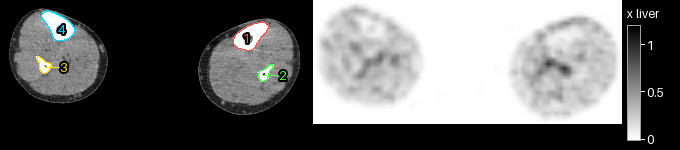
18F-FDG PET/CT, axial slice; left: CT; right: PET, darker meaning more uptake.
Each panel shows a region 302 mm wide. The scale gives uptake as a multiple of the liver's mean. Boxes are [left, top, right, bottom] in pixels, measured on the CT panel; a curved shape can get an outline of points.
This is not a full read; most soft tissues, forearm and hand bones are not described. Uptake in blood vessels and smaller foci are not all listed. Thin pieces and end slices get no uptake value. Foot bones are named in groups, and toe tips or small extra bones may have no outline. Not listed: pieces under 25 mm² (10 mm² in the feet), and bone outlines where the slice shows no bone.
Lower legs.
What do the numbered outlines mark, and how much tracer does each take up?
1: left tibia, mean uptake 0.1 times the liver's
2: left fibula
3: right fibula
4: right tibia, mean uptake 0.1 times the liver's